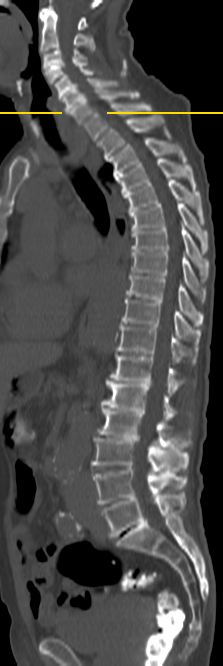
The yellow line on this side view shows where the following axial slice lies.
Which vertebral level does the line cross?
The line crosses the C7 vertebral body.
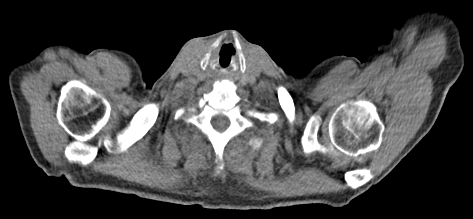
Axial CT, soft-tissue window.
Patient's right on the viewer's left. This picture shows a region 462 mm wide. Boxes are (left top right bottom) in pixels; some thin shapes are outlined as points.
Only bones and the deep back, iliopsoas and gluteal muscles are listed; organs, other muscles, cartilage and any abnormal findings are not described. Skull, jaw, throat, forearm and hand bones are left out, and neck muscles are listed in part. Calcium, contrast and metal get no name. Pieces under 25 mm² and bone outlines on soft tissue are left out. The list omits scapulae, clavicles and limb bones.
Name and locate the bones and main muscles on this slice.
Structures:
- C7 vertebra: (204 82 239 108)
- Part of T1: outline 206,106 216,111 210,117 210,124 217,132 223,132 231,125 231,118 224,112 232,109 253,123 232,134 223,145 219,162 222,167 218,167 209,135 193,122 175,117 181,111 200,114
- Part of T2: (251 140 259 147)
- Left 1st rib: (252 112 276 122)
- Right 1st rib: (175 110 183 115)
- Left deep back muscles: (226 135 251 171)
- Right deep back muscles: (183 131 210 168)